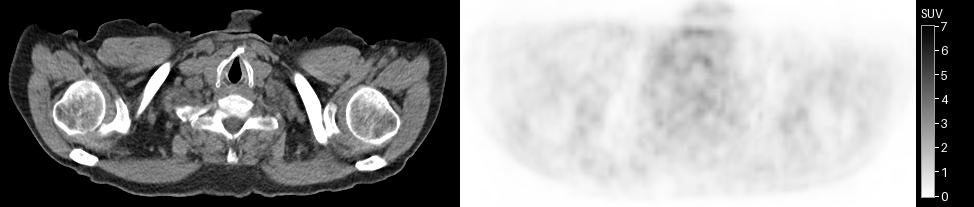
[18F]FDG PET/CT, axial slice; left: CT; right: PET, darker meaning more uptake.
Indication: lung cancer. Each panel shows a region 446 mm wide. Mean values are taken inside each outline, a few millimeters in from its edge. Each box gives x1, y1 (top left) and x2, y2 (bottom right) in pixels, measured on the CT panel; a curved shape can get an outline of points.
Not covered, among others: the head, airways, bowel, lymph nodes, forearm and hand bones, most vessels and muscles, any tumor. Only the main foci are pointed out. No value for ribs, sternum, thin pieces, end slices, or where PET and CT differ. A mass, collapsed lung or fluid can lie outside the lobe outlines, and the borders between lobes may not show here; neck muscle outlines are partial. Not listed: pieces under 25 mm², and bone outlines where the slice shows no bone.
The slice passes through the lower neck.
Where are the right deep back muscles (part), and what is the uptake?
At x1=192 y1=133 x2=224 y2=158; SUVmean 1.0.
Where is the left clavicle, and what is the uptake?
Outline 295,72 306,80 318,101 326,142 320,141 315,134 293,78; SUVmean 0.6.
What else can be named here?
Right scapula: x1=91 y1=100 x2=130 y2=137 and x1=70 y1=149 x2=97 y2=165; SUVmean 0.9
Vertebrae (parts of two levels): x1=218 y1=96 x2=253 y2=115 and x1=191 y1=111 x2=231 y2=138 and x1=234 y1=116 x2=276 y2=136 and x1=228 y1=148 x2=236 y2=161; SUVmean 1.6
Left deep back muscles (part): x1=240 y1=133 x2=267 y2=161; SUVmean 0.9
Left humerus: x1=346 y1=87 x2=399 y2=144; SUVmean 0.6
Right humerus: x1=53 y1=80 x2=105 y2=134; SUVmean 0.8
Right rib: x1=177 y1=106 x2=210 y2=121
Right clavicle: outline 168,61 171,63 168,73 140,110 149,81; SUVmean 0.6
Left scapula: x1=322 y1=106 x2=356 y2=141 and x1=356 y1=156 x2=384 y2=170; SUVmean 0.9
Right thyroid lobe: x1=208 y1=76 x2=213 y2=84